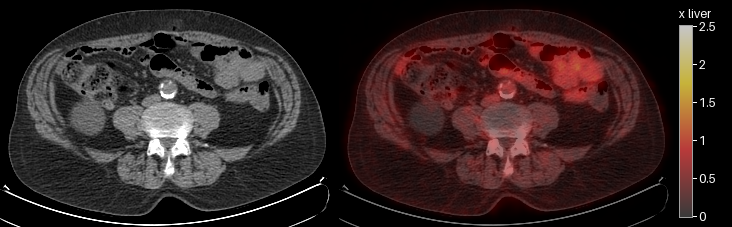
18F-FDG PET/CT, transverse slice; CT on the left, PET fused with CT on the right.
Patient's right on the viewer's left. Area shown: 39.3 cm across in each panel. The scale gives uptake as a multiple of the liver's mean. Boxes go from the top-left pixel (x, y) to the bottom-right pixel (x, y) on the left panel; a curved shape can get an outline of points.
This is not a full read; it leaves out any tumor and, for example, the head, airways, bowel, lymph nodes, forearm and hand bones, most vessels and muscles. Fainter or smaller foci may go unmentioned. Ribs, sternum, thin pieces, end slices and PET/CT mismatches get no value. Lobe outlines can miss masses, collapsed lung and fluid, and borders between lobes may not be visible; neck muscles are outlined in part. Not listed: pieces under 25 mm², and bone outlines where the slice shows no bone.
The slice passes through the abdomen.
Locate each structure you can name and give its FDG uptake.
Anatomy and uptake:
- Aorta: (162, 81) to (175, 94)
- Inferior vena cava: (144, 97) to (154, 103)
- Left deep back muscles: (176, 152) to (221, 186); mean uptake 0.3 times the liver's
- Right deep back muscles: (118, 156) to (162, 187); mean uptake 0.3 times the liver's
- Left psoas: (192, 104) to (217, 135); mean uptake 0.3 times the liver's
- Right psoas: (114, 106) to (140, 138); mean uptake 0.4 times the liver's
- Vertebrae (parts of two levels): outline (182, 126) (188, 130) (185, 136) (190, 150) (188, 154) (176, 144) (177, 136) (153, 136) (155, 131) (176, 129) and (147, 139) to (158, 154) and (153, 145) to (163, 156) and (172, 145) to (183, 156) and (165, 160) to (173, 173)